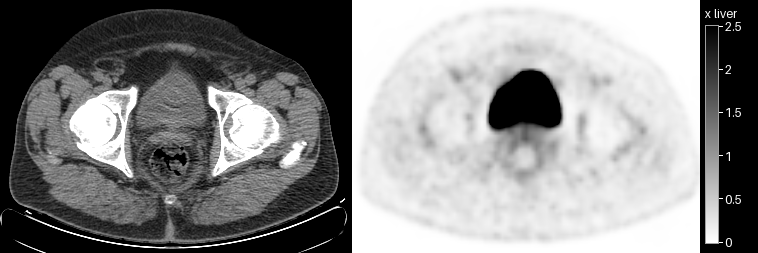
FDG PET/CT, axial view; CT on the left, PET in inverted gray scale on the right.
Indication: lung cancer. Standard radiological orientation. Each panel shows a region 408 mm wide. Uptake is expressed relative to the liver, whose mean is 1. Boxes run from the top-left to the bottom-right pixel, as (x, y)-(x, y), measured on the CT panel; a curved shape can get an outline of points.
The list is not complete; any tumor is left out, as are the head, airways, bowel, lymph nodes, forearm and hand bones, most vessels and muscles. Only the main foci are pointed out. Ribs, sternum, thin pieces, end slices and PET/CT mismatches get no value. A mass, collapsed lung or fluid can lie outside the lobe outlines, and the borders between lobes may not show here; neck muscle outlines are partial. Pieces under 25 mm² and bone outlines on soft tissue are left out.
Pelvic level.
Outlined structures:
- Urinary bladder: (137, 72)-(205, 128); peak above 2.5 times the liver's mean, the top of the scale
- Left femoral artery: (245, 74)-(256, 84)
- Right external iliac or femoral artery: (94, 72)-(102, 81)
- Left femoral vein: (234, 78)-(245, 89)
- Right external iliac or femoral vein: (103, 77)-(111, 87)
- Left gluteus maximus: (191, 168)-(304, 223); mean uptake 0.2 times the liver's
- Right gluteus maximus: (42, 164)-(153, 223); mean uptake 0.3 times the liver's
- Right gluteus medius: (26, 101)-(52, 160); mean uptake 0.3 times the liver's
- Left gluteus minimus: (289, 111)-(296, 132)
- Right gluteus minimus: outline (52, 122) (55, 124) (61, 143) (74, 153) (61, 152) (48, 144) (45, 135)
- Left iliopsoas: (254, 80)-(284, 102); mean uptake 0.2 times the liver's
- Right iliopsoas: (62, 72)-(96, 96); mean uptake 0.3 times the liver's
- Left hip bone around the acetabulum: (209, 87)-(261, 175); mean uptake 0.3 times the liver's
- Right hip bone around the acetabulum: (81, 88)-(136, 176); mean uptake 0.4 times the liver's
- Coccyx or lowest sacrum: (166, 196)-(174, 203)
- Left femur: (229, 103)-(280, 153) and (283, 143)-(304, 166); mean uptake 0.1 times the liver's
- Right femur: (69, 101)-(115, 146); mean uptake 0.3 times the liver's